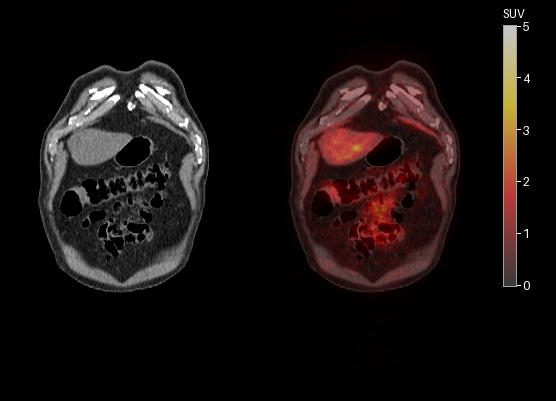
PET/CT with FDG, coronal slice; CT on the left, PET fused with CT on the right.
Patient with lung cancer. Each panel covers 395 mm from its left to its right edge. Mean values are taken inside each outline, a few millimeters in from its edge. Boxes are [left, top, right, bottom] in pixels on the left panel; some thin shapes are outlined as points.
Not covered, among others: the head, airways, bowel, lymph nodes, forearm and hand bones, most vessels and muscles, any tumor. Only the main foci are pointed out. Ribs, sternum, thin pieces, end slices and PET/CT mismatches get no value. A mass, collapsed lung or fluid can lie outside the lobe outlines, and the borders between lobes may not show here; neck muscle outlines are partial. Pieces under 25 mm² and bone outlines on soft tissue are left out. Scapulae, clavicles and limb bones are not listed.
The plane lies in the front part of the trunk.
| Structure | Location | Uptake |
|---|---|---|
| liver | [67, 127, 130, 164] | mean SUV 1.8 |
| stomach with its contents | [113, 135, 153, 166] | mean SUV 0.2 |